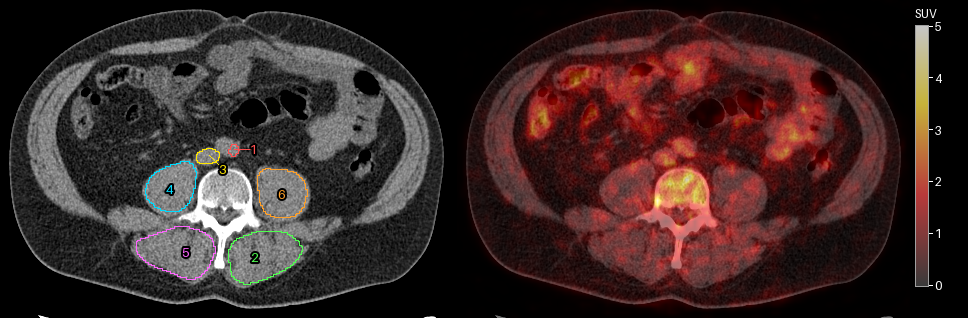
PET/CT with FDG, transverse slice; left: CT; right: fused PET/CT.
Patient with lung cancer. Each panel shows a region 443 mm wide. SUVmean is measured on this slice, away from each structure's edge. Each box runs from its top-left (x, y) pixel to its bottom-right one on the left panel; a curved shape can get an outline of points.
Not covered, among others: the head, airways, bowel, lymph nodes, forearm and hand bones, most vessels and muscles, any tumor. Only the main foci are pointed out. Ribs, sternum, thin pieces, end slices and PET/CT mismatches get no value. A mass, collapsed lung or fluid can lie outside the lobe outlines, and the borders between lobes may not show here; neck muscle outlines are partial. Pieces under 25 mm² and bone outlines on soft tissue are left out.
Abdominal level.
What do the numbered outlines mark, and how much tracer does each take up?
1: left common iliac artery
2: left deep back muscles, SUVmean 0.9
3: inferior vena cava, SUVmean 2.0
4: right psoas, SUVmean 1.0
5: right deep back muscles, SUVmean 0.8
6: left psoas, SUVmean 1.0
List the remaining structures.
Aorta: (225, 140) to (233, 153)
Vertebra: outline (216, 169) (233, 169) (249, 180) (252, 191) (250, 211) (258, 220) (256, 227) (245, 222) (241, 230) (234, 230) (225, 238) (222, 267) (214, 265) (219, 250) (216, 231) (209, 225) (205, 227) (201, 219) (196, 222) (185, 217) (179, 219) (196, 210) (200, 180); SUVmean 2.8